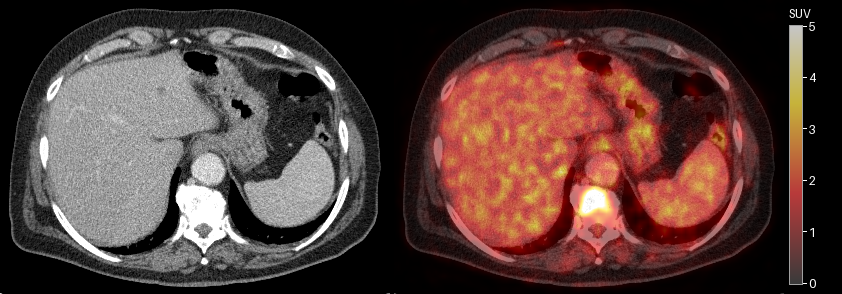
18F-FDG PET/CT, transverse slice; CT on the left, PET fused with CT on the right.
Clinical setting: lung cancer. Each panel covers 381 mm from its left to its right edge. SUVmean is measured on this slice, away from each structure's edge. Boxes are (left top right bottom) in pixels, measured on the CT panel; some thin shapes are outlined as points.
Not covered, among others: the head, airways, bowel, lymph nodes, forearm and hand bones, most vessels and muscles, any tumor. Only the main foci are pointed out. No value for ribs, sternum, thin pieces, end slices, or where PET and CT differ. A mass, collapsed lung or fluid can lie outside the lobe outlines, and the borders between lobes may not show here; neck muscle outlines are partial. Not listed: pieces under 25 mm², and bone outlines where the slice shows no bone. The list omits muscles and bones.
Lower chest and upper abdomen.
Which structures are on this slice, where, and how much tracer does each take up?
Anatomy and uptake:
- Liver: (47 51 219 245); mean SUV 2.2
- Lower lobe of the left lung: outline 232,181 251,214 272,228 307,225 331,210 324,222 307,236 285,244 268,244 246,236 232,219 229,208; mean SUV 1.0, below the liver
- Lower lobe of the right lung: outline 177,169 179,176 173,195 177,217 171,233 154,247 137,253 106,250 136,245 160,227 168,213 171,181
- Spleen: (244 140 333 225); mean SUV 2.2, similar to the liver
- Stomach with its contents: (183 49 268 170); mean SUV 2.0, similar to the liver
- Aorta: (191 154 225 183); mean SUV 2.1, similar to the liver
- IVC: (166 149 182 165)
A focus of increased uptake lies in the spine, at (187 189 212 213); peak above the display maximum of SUV 5.